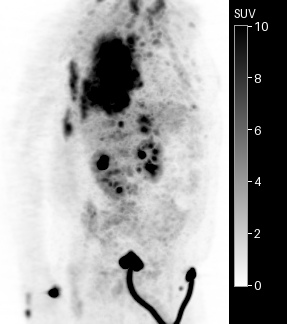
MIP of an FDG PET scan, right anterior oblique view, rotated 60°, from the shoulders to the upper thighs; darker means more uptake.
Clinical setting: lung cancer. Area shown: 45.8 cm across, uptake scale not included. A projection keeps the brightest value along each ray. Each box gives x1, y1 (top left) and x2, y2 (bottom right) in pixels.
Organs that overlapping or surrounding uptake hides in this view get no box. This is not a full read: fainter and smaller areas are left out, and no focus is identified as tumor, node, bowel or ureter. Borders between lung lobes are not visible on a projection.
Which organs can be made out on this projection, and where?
The left kidney is at x1=126 y1=130 x2=165 y2=185, peak above SUV 10, the top of the scale. The right kidney is at x1=88 y1=145 x2=130 y2=203, peak above SUV 10, the top of the scale.
A focus of increased uptake lies at the level of the pelvis, 24 cm right of the midline, at x1=46 y1=284 x2=61 y2=298; peak above SUV 10, the top of the scale. Increased uptake in the chest, right of the midline covers x1=67 y1=11 x2=154 y2=123 (peak above SUV 10, the top of the scale). Focal uptake in the lower neck, right of the midline, at x1=127 y1=0 x2=143 y2=15: peak SUV 9.3 in this picture. There is a focus of increased uptake in the right thigh (peak SUV 7.6 in this picture), at x1=24 y1=308 x2=30 y2=317. There is a focus of increased uptake in the lower neck, left of the midline (peak SUV 7.5 in this picture), at x1=144 y1=0 x2=167 y2=21. An area of increased uptake lies over the spine, covering x1=98 y1=130 x2=129 y2=143; peak SUV 6.5 in this picture.
Further areas of uptake project over the abdomen or pelvis at x1=116 y1=250 x2=168 y2=323, x1=171 y1=266 x2=197 y2=323, x1=135 y1=135 x2=156 y2=151, x1=117 y1=120 x2=124 y2=129, x1=134 y1=166 x2=141 y2=173 and x1=135 y1=162 x2=142 y2=166; brightest of these: peak above SUV 10, the top of the scale.